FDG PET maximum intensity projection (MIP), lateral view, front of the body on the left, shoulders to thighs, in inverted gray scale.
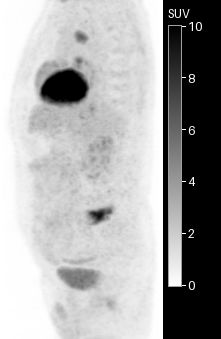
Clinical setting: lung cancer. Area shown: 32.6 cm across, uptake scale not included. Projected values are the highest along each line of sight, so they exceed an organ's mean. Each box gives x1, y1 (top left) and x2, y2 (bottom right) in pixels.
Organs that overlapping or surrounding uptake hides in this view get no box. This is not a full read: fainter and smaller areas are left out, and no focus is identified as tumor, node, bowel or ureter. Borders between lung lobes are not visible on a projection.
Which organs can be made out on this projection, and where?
Heart x1=30 y1=56 x2=96 y2=110: peak above the display maximum of SUV 10. The bladder is at x1=54 y1=266 x2=101 y2=293, SUV up to 5.8 here. The kidney region is at x1=73 y1=131 x2=114 y2=185, SUV up to 4.6 here.
A focus of increased uptake lies at the level of the pelvis, at x1=86 y1=206 x2=112 y2=225; SUV up to 9.6 here. Focal uptake at the level of the chest, at x1=72 y1=29 x2=89 y2=45: SUV up to 6.2 here. There is a focus of increased uptake at the level of the chest (SUV up to 5.9 here), at x1=72 y1=55 x2=83 y2=69.